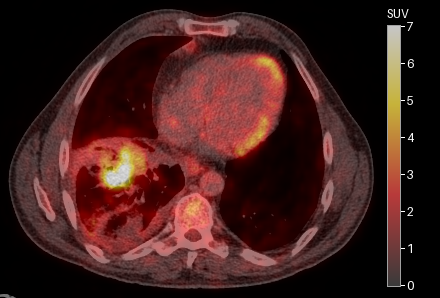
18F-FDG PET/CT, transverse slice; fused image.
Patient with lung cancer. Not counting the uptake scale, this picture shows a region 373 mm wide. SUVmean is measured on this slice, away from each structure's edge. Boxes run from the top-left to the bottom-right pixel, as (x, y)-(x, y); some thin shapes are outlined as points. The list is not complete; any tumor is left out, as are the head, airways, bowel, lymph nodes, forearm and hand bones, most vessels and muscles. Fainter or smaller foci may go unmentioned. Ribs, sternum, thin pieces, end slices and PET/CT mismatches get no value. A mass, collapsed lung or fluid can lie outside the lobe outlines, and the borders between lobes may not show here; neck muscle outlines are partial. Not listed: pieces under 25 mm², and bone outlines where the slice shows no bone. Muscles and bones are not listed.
Thoracic level.
On this slice:
- Left lower lobe: (220, 137)-(323, 252); SUVmean about 0.5
- Right lower lobe: (76, 165)-(183, 229) and (105, 212)-(129, 232) and (91, 166)-(97, 171); SUVmean about 1.2
- Right middle lobe: (72, 37)-(189, 165); SUVmean about 0.8
- Left upper lobe: (269, 52)-(320, 144); SUVmean about 0.5
- Myocardium: outline (252, 54) (268, 55) (276, 60) (285, 79) (285, 98) (269, 135) (253, 148) (235, 151) (229, 146) (256, 134) (269, 115) (277, 95) (274, 69) (266, 62) (252, 62) (240, 74) (229, 98) (214, 112) (208, 127) (204, 111) (227, 74); SUVmean about 2.3
- Left atrium: (197, 129)-(226, 153)
- Right atrium: (157, 91)-(202, 144); SUVmean about 1.5
- Left ventricle: (209, 62)-(276, 145); SUVmean about 1.8
- Right ventricle: (175, 51)-(251, 113); SUVmean about 1.4
- Aorta: (200, 171)-(223, 195); SUVmean about 1.7
There is a focus of increased uptake in the chest, right of the midline, next to the right lower lobe (peak over SUV 7, where the scale ends), at (102, 148)-(141, 190).